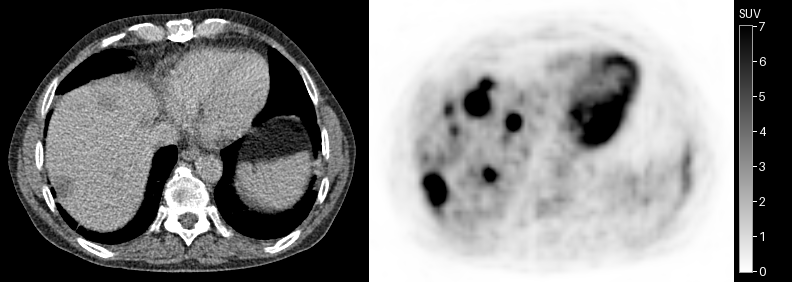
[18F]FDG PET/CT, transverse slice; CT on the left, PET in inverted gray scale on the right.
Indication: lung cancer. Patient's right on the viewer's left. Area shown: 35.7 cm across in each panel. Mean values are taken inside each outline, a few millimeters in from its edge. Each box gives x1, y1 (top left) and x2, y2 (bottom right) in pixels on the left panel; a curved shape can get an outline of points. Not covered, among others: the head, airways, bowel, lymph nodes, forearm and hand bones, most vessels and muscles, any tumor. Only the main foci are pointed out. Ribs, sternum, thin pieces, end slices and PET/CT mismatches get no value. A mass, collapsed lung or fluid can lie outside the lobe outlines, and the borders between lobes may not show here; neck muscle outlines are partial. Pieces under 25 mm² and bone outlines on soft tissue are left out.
Lower chest and upper abdomen.
| Structure | Location | Uptake |
|---|---|---|
| liver | x1=45 y1=77 x2=157 y2=230 | SUVmean 2.2 |
| left lower lobe | outline 222,152 232,157 237,153 233,186 245,206 261,214 281,214 298,203 307,191 303,209 310,210 306,217 300,223 292,217 289,224 295,228 272,239 256,239 233,228 222,216 214,199 214,190 224,173 222,159 225,156 and x1=301 y1=115 x2=320 y2=140 | SUVmean 1.2, below the liver |
| right lower lobe | outline 168,146 175,147 177,157 164,180 157,211 144,231 118,243 96,242 82,236 87,231 99,234 118,231 138,214 145,199 150,170 156,168 165,152 164,147 and x1=57 y1=204 x2=77 y2=231 | SUVmean 1.3, below the liver |
| right middle lobe | x1=56 y1=49 x2=132 y2=93 | SUVmean 1.1, below the liver |
| left upper lobe | x1=261 y1=49 x2=314 y2=117 | SUVmean 0.7, well below the liver |
| spleen | x1=238 y1=152 x2=309 y2=208 | SUVmean 1.9, similar to the liver |
| myocardium | outline 245,54 257,54 267,61 269,96 260,114 241,136 218,142 199,128 196,119 198,107 222,70 | SUVmean 6.8, well above the liver |
| right atrium | x1=161 y1=94 x2=186 y2=123 | - |
| left ventricle | x1=210 y1=61 x2=264 y2=128 | SUVmean 5.7, well above the liver |
| right ventricle | x1=167 y1=47 x2=244 y2=111 | SUVmean 2.4, similar to the liver |
| aorta | x1=196 y1=155 x2=221 y2=182 | SUVmean 1.6, below the liver |
| inferior vena cava | x1=148 y1=121 x2=178 y2=145 | SUVmean 2.1, similar to the liver |
| left deep back muscles | x1=193 y1=234 x2=246 y2=259 | SUVmean 0.9 |
| right deep back muscles | x1=138 y1=235 x2=181 y2=259 | SUVmean 0.8 |
| sternum | x1=168 y1=21 x2=193 y2=41 | - |
| vertebrae (parts of two levels) | x1=165 y1=169 x2=207 y2=225 and x1=195 y1=209 x2=208 y2=225 and outline 165,225 187,229 188,231 208,226 208,230 197,234 188,244 178,233 166,230 | SUVmean 1.8 |
| right ribs | x1=42 y1=81 x2=55 y2=114 and x1=36 y1=141 x2=43 y2=169 and x1=44 y1=187 x2=53 y2=211 and x1=150 y1=208 x2=164 y2=231 and x1=79 y1=240 x2=113 y2=257 | - |
| left ribs | x1=301 y1=67 x2=317 y2=103 and x1=322 y1=130 x2=327 y2=159 and x1=318 y1=178 x2=327 y2=202 and x1=210 y1=209 x2=230 y2=236 and x1=265 y1=232 x2=298 y2=253 | - |
Focal uptake in the chest, right of the midline, next to the liver and the right lower lobe, at x1=52 y1=169 x2=80 y2=213: peak above SUV 7, the top of the scale.
There is also increased uptake at x1=92 y1=77 x2=126 y2=118, x1=112 y1=165 x2=130 y2=185, x1=134 y1=111 x2=151 y2=141, x1=75 y1=102 x2=85 y2=117 and x1=80 y1=124 x2=90 y2=138 (highest among them: peak above SUV 7, the top of the scale).